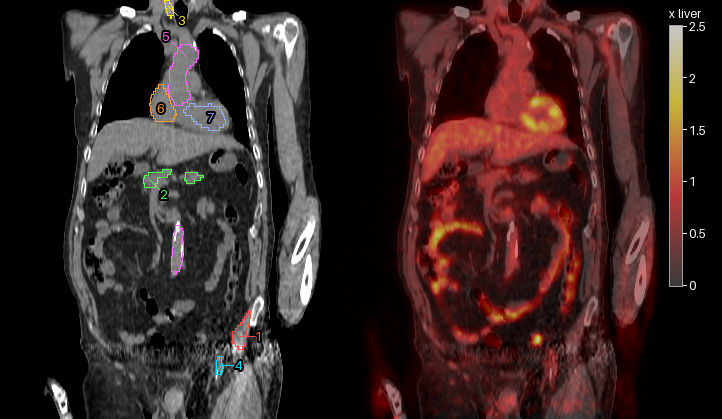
PET/CT with FDG, coronal reformat; left: CT; right: fused PET/CT.
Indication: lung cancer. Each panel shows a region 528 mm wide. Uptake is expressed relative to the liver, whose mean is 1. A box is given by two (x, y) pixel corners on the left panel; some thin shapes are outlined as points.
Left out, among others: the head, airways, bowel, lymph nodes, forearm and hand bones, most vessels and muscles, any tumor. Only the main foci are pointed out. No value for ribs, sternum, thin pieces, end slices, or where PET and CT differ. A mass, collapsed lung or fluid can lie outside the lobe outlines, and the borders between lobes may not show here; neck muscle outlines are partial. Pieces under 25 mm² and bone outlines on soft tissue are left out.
The plane lies in the front part of the trunk.
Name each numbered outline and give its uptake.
1: left iliopsoas, mean uptake 0.4 times the liver's
2: pancreas, mean uptake 0.7 times the liver's
3: right thyroid lobe
4: left femoral artery
5: aorta, mean uptake 0.7 times the liver's
6: right atrium, mean uptake 0.8 times the liver's
7: left ventricle, mean uptake 1.1 times the liver's
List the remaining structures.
Gallbladder: (111, 153)-(123, 162)
Liver: (87, 119)-(234, 180); mean uptake on this slice 0.9 times the whole liver's mean
Right middle lobe: (98, 84)-(154, 127); mean uptake 0.2 times the liver's
Left upper lobe: (198, 31)-(247, 143); mean uptake 0.2 times the liver's
Right upper lobe: (108, 31)-(163, 90); mean uptake 0.2 times the liver's
Stomach: (208, 147)-(236, 171); mean uptake 0.3 times the liver's
Left thyroid lobe: (190, 0)-(196, 12)
Myocardium: outline (197, 97) (212, 97) (213, 100) (219, 100) (220, 103) (226, 106) (229, 113) (229, 127) (226, 130) (223, 130) (222, 133) (202, 133) (201, 130) (193, 130) (192, 127) (188, 127) (185, 124) (182, 113) (185, 116) (190, 116) (196, 125) (200, 125) (201, 128) (207, 128) (208, 131) (219, 131) (226, 124) (224, 113) (219, 105) (212, 105) (211, 102) (208, 102) (207, 105) (195, 105) (194, 100); mean uptake 1.8 times the liver's
Right ventricle: (174, 113)-(187, 127)
Portal and splenic vein: (158, 178)-(167, 183) and (151, 147)-(157, 155) and (180, 175)-(184, 177)
Pulmonary artery: (186, 72)-(200, 93); mean uptake 0.7 times the liver's
Left ilium: (250, 297)-(262, 324); mean uptake 0.3 times the liver's
Left clavicle: (234, 13)-(244, 21)
Right clavicle: (121, 6)-(134, 18)
Left humerus: (274, 19)-(297, 58); mean uptake 0.2 times the liver's
Left scapula: (263, 25)-(268, 30)
Right ribs: (137, 25)-(150, 33) and (123, 41)-(128, 49) and (113, 63)-(116, 71) and (103, 81)-(107, 93) and (97, 103)-(100, 115) and (91, 125)-(96, 137) and (84, 147)-(89, 162) and (81, 178)-(85, 196)
Left ribs: (213, 28)-(225, 40) and (230, 44)-(235, 55) and (238, 66)-(242, 74) and (244, 88)-(248, 96) and (246, 109)-(251, 118) and (249, 128)-(253, 137) and (253, 147)-(259, 158) and (257, 172)-(262, 187) and (257, 203)-(261, 208)
There is also increased uptake at (202, 338)-(205, 340) (peak uptake 2.3 times the liver's mean), outside the named organs.